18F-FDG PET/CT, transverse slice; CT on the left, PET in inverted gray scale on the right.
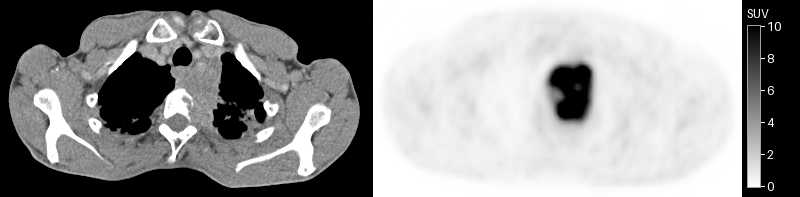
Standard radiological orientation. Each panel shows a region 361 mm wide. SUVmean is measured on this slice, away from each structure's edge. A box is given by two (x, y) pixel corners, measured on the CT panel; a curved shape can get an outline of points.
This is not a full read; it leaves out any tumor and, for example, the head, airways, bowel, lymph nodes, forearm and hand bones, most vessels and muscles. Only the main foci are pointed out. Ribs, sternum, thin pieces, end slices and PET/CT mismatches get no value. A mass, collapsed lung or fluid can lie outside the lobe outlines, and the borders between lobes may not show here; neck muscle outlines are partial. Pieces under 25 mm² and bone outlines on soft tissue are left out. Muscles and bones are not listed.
Thoracic level.
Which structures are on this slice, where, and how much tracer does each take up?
The left upper lobe is at (216, 54)-(264, 138), SUVmean 0.7. The right upper lobe is at (99, 54)-(170, 133), SUVmean 0.5. The left thyroid lobe is at (185, 39)-(191, 45). Right thyroid lobe: (173, 39)-(184, 48).
An area of increased uptake lies in the chest, left of the midline, next to the left upper lobe and the spine, covering (172, 59)-(221, 125); peak above SUV 10, the top of the scale.